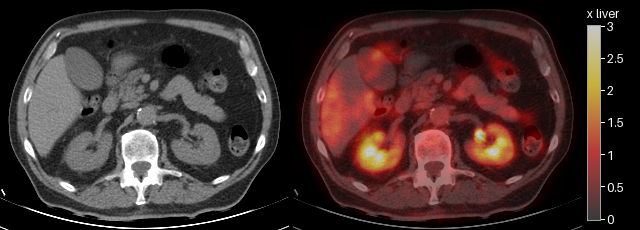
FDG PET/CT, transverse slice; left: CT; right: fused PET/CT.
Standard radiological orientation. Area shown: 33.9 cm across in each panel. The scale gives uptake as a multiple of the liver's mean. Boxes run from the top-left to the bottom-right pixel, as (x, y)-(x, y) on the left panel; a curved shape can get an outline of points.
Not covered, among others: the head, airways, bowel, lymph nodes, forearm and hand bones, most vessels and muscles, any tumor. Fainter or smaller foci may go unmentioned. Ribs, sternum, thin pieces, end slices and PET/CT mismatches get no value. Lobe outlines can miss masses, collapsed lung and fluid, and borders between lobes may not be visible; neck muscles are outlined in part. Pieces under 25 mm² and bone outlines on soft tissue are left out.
Abdominal level.
Gallbladder (63, 47)-(102, 90): about 0.7 x liver. Left kidney (171, 124)-(220, 164): about 1.9 x liver. Right kidney (65, 132)-(111, 170): about 2.1 x liver. Liver (28, 56)-(80, 155): mean uptake on this slice 0.9 times the whole liver's mean. Pancreas (117, 69)-(144, 101): about 0.6 x liver. Stomach with its contents: (112, 54)-(134, 72). Aorta, (136, 106)-(156, 124), about 0.8 x liver. IVC: (122, 102)-(135, 108). Left paraspinal muscles (148, 178)-(205, 203): about 0.3 x liver. The right paraspinal muscles are at (82, 183)-(134, 206), about 0.4 x liver. Right psoas muscle: (117, 155)-(120, 166). Vertebrae (parts of two levels), outline (135, 130) (145, 130) (154, 136) (157, 144) (156, 165) (163, 170) (179, 172) (180, 175) (166, 173) (161, 178) (161, 184) (155, 183) (148, 173) (151, 163) (137, 160) (129, 166) (132, 174) (126, 185) (121, 186) (118, 176) (107, 179) (106, 177) (120, 173) (125, 168) (123, 137) and outline (149, 175) (153, 183) (148, 184) (143, 189) (144, 202) (138, 204) (136, 202) (138, 191) (128, 182) (133, 177) (141, 183), about 0.9 x liver. The right ribs are at (24, 88)-(30, 102) and (24, 139)-(33, 157) and (60, 182)-(74, 191). The left ribs are at (251, 68)-(256, 74) and (258, 90)-(266, 102) and (256, 135)-(264, 151) and (213, 176)-(228, 183).
Increased uptake in or close to the left kidney lies at (182, 130)-(191, 141) and (191, 137)-(213, 157); brightest of these: peak above the display maximum of 3 x liver. On PET there is increased uptake at (68, 143)-(92, 166), in or next to the right kidney (peak above the display maximum of 3 x liver).